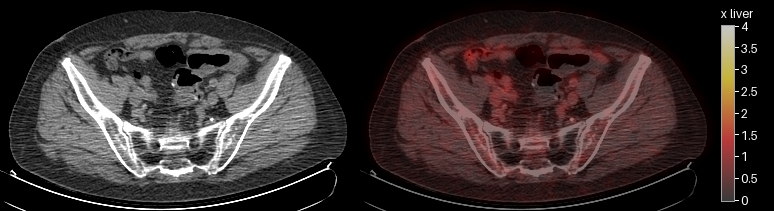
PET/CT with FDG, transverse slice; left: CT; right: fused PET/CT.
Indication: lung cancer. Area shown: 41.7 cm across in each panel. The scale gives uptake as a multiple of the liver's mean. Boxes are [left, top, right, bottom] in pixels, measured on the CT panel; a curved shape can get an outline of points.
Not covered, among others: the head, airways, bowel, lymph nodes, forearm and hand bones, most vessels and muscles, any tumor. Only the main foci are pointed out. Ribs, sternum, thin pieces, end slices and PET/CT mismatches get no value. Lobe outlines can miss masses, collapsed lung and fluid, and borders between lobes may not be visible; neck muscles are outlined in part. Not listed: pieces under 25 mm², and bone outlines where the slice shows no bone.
Pelvic level.
The left iliac artery is at [210, 79, 215, 85]. The right iliac artery is at [128, 79, 142, 93]. Left iliac vein: [207, 92, 217, 105]. Right iliac vein at [129, 93, 140, 105]. Left deep back muscles: [188, 173, 198, 179]. The right deep back muscles are at [150, 171, 170, 181]. The left gluteus maximus is at outline 295,141 300,141 302,146 293,155 234,179 223,178 243,160, mean uptake 0.3 times the liver's. Right gluteus maximus, [43, 144, 129, 183], mean uptake 0.3 times the liver's. Left gluteus medius, [241, 76, 312, 152], mean uptake 0.3 times the liver's. The right gluteus medius is at [39, 81, 108, 153], mean uptake 0.4 times the liver's. Left gluteus minimus, outline 289,68 294,75 286,100 274,113 257,122 258,116 273,101 282,77, mean uptake 0.3 times the liver's. Right gluteus minimus, outline 60,71 95,126 81,119 60,93 56,83 56,75, mean uptake 0.4 times the liver's. Left iliopsoas, [215, 59, 275, 113], mean uptake 0.3 times the liver's. Right iliopsoas, [77, 62, 128, 112], mean uptake 0.3 times the liver's. Left ilium, outline 281,55 288,57 290,62 274,98 250,123 229,162 212,173 224,123 249,107 261,95, mean uptake 0.5 times the liver's. Right ilium, outline 66,58 97,100 122,122 122,130 128,139 138,175 120,161 97,121 79,101 62,64, mean uptake 0.5 times the liver's. The sacrum is at [124, 122, 223, 176], mean uptake 0.3 times the liver's.